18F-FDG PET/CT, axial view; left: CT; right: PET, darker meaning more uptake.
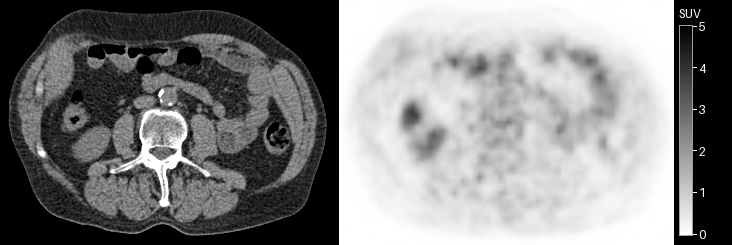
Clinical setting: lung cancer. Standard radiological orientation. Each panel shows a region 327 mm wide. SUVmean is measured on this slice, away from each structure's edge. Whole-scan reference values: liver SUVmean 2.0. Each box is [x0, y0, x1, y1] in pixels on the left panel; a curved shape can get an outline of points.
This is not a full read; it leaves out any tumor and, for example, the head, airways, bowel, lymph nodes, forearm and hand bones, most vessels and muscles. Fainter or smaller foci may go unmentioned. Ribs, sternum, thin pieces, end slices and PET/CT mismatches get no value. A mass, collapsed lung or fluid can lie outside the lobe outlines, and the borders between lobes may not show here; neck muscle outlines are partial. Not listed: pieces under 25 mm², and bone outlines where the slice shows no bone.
The slice passes through the abdomen.
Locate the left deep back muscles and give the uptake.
At [170, 171, 232, 219]; SUVmean 0.8.
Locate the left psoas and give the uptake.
At [192, 115, 215, 159]; SUVmean 0.9.
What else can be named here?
Right deep back muscles: [89, 172, 158, 217]; SUVmean 0.8
Aorta: [158, 87, 177, 103]; SUVmean 1.6, below the liver
Inferior vena cava: [133, 95, 154, 108]
Vertebra: outline 155,109 181,115 186,123 186,137 178,148 150,146 148,153 161,161 180,152 181,157 194,164 178,160 172,168 166,169 166,205 159,202 161,183 152,166 139,162 117,173 110,171 141,154 141,120 146,112 and [196, 166, 209, 176]; SUVmean 1.6
Right psoas: [113, 115, 134, 154]; SUVmean 0.8
Right rib: [38, 149, 44, 156]
Right kidney: [73, 126, 109, 160]; SUVmean 2.5, above the liver